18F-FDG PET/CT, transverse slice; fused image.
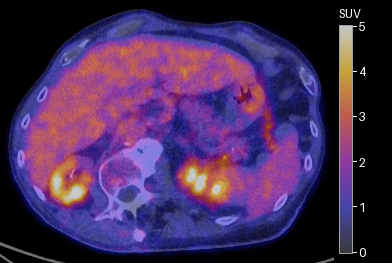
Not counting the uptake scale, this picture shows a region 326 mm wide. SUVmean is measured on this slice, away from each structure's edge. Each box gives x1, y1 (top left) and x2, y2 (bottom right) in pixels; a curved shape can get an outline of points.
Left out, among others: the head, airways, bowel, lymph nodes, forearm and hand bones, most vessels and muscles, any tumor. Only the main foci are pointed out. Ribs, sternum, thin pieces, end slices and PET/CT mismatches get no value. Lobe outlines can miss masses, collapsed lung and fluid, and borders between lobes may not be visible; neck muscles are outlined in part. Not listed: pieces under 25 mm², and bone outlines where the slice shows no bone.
The slice passes through the abdomen.
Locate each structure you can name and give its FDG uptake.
Anatomy and uptake:
Left adrenal: x1=175 y1=136 x2=189 y2=149
Left kidney: x1=181 y1=164 x2=203 y2=187
Right kidney: x1=49 y1=156 x2=91 y2=203; mean SUV 4.1
Liver: x1=26 y1=34 x2=254 y2=187; mean SUV 2.5
Pancreas: x1=181 y1=99 x2=225 y2=141; mean SUV 1.7
Spleen: x1=200 y1=124 x2=300 y2=213; mean SUV 2.0 outside the focus
Stomach with its contents: x1=224 y1=79 x2=263 y2=132; mean SUV 2.1
Aorta: x1=121 y1=119 x2=145 y2=143; mean SUV 2.2
IVC: x1=106 y1=119 x2=117 y2=130
Portal or splenic vein: x1=123 y1=77 x2=154 y2=99 and x1=203 y1=145 x2=214 y2=152
Left paraspinal muscles: x1=143 y1=203 x2=208 y2=237; mean SUV 0.7
Right paraspinal muscles: x1=75 y1=219 x2=132 y2=243; mean SUV 1.1
Left psoas muscle: x1=157 y1=160 x2=170 y2=188
Right psoas muscle: x1=90 y1=184 x2=104 y2=206
Vertebrae (parts of two levels): x1=96 y1=149 x2=156 y2=219 and x1=134 y1=229 x2=143 y2=240; mean SUV 1.6
Right ribs: x1=60 y1=60 x2=69 y2=64 and x1=37 y1=87 x2=46 y2=101 and x1=21 y1=115 x2=29 y2=127 and x1=18 y1=151 x2=23 y2=166 and x1=34 y1=187 x2=44 y2=200
Left ribs: x1=306 y1=85 x2=315 y2=93 and x1=310 y1=122 x2=317 y2=136 and x1=305 y1=156 x2=311 y2=170 and x1=274 y1=195 x2=286 y2=210 and x1=216 y1=217 x2=236 y2=224
On PET there is increased uptake at x1=186 y1=168 x2=206 y2=192, in or next to the left kidney (peak above the display maximum of SUV 5). Increased uptake in or close to the right kidney lies at x1=52 y1=173 x2=83 y2=203; peak above the display maximum of SUV 5.
Focal uptake over the spleen, at x1=212 y1=182 x2=223 y2=195: peak above the display maximum of SUV 5.